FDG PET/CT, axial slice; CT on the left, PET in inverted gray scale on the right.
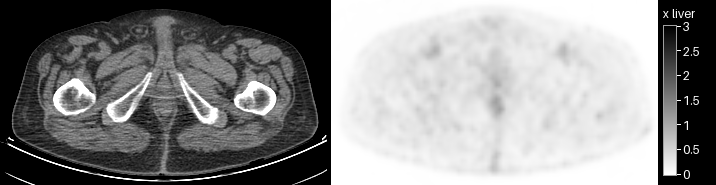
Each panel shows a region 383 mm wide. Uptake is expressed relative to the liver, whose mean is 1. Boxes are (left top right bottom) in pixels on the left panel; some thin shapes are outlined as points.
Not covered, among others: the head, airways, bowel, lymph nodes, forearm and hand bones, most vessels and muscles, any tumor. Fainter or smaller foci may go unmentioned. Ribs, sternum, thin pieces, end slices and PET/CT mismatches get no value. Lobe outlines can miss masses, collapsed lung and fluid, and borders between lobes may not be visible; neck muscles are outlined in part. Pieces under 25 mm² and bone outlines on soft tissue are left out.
Pelvis.
Outlined structures:
Left gluteus maximus: (180 124 275 151); mean uptake 0.2 times the liver's
Right gluteus maximus: (49 120 147 151); mean uptake 0.3 times the liver's
Left iliopsoas: (245 69 254 81)
Right iliopsoas: (77 68 86 79)
Left inferior pubic (ischiopubic) ramus and ischium: outline 177,73 183,76 199,96 217,109 217,117 212,123 204,123 198,118 184,94; mean uptake 0.2 times the liver's
Right inferior pubic (ischiopubic) ramus and ischium: outline 149,72 151,76 148,84 130,115 122,122 112,120 107,113 107,105 138,85; mean uptake 0.3 times the liver's
Left femur: (235 81 276 115); mean uptake 0.3 times the liver's
Right femur: (53 79 94 115); mean uptake 0.3 times the liver's